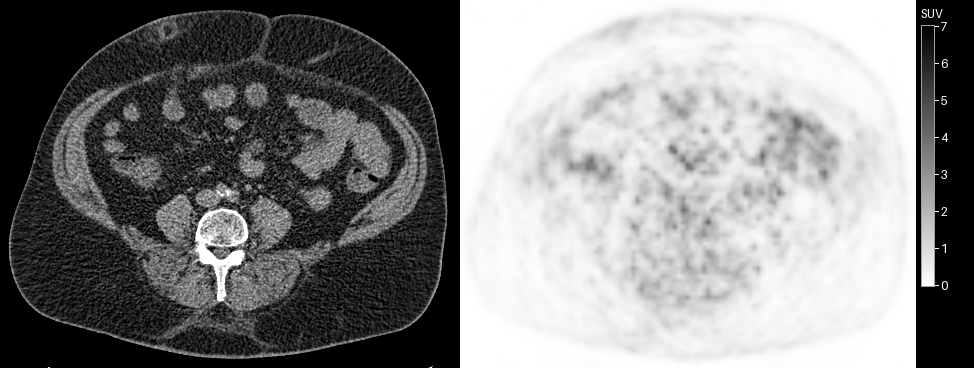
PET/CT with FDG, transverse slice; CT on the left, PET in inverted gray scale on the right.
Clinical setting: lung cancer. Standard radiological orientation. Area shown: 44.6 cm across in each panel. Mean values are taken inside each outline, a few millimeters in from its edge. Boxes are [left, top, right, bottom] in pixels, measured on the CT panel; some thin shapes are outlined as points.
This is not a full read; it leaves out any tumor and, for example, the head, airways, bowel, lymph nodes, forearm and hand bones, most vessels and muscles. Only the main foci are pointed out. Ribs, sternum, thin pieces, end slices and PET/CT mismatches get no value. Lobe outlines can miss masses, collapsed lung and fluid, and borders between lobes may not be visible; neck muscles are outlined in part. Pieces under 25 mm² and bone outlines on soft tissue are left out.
Abdomen.
Left common iliac artery at [227, 189, 238, 200]. The right common iliac artery is at [216, 183, 227, 196]. Inferior vena cava, [196, 189, 218, 206], SUVmean 2.1. The left deep back muscles are at [228, 260, 297, 310], SUVmean 1.4. The right deep back muscles are at [145, 255, 215, 305], SUVmean 1.3. Left psoas, [253, 200, 289, 243], SUVmean 1.0. The right psoas is at [158, 195, 192, 239], SUVmean 1.2. Vertebra, [195, 209, 247, 300], SUVmean 1.7.